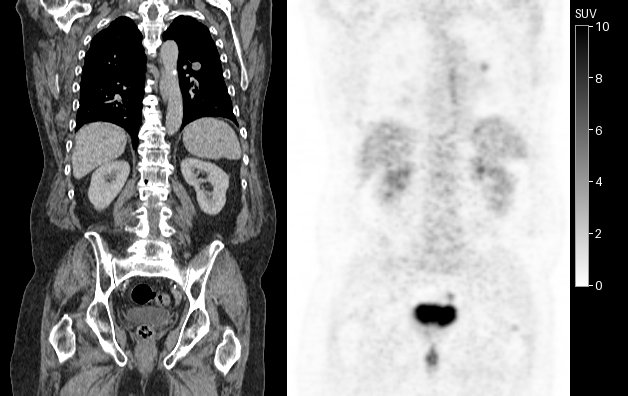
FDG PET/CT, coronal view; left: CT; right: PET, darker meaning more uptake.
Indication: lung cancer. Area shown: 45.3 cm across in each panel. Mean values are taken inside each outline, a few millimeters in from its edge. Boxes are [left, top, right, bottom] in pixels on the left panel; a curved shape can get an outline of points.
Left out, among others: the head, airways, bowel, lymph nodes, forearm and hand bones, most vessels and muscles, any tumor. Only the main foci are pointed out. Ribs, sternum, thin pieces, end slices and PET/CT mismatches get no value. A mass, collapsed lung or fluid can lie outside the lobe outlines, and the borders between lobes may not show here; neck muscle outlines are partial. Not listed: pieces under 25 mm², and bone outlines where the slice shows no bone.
The plane lies in the back part of the trunk.
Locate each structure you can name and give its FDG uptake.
Structures:
- Left kidney: [180, 158, 228, 213]; SUVmean 2.7, similar to the liver
- Right kidney: [88, 160, 128, 207]; SUVmean 2.9, similar to the liver
- Liver: [71, 122, 125, 177]; SUVmean 2.6
- Left lower lobe: [178, 53, 236, 128]; SUVmean 0.6, well below the liver
- Right lower lobe: [75, 64, 144, 149]; SUVmean 0.7, well below the liver
- Left upper lobe: [163, 17, 217, 53]; SUVmean 0.5, well below the liver
- Right upper lobe: [81, 17, 144, 80]; SUVmean 0.5, well below the liver
- Spleen: [183, 118, 240, 159]; SUVmean 2.4, similar to the liver
- Aorta: [160, 41, 182, 134]; SUVmean 1.8, below the liver
- Left gluteus medius: [211, 250, 245, 327]; SUVmean 0.9
- Right gluteus medius: [49, 238, 90, 320]; SUVmean 0.7
- Left gluteus minimus: [206, 298, 219, 324]; SUVmean 0.8
- Right gluteus minimus: outline 89,289 92,289 92,292 88,297 87,305 85,306 83,311 79,312 78,314 73,314 81,305 82,300 88,296
- Left psoas: [173, 176, 193, 222]; SUVmean 0.8
- Left iliacus: [193, 251, 203, 264]
- Right psoas: [115, 175, 135, 220]; SUVmean 0.9
- Left ilium, acetabulum and ischium: outline 213,240 219,240 222,247 209,268 203,283 203,309 208,319 207,329 184,356 179,357 170,369 166,369 163,360 173,350 178,341 190,305 185,294 185,283 187,282 189,270 190,268 203,267 206,264 209,246; SUVmean 0.7
- Right ilium, acetabulum and ischium: [85, 231, 125, 365]; SUVmean 0.9
- Sacrum: [112, 255, 187, 288]; SUVmean 1.8
- Left femur: [214, 328, 239, 374]; SUVmean 0.4
- Right femur: [49, 315, 74, 363]; SUVmean 0.4
- Right humerus: [40, 0, 67, 14]; SUVmean 0.6
- Left scapula: outline 207,0 229,0 230,2 231,25 239,45 241,61 247,79 245,89 242,89 241,85 242,69 227,15 221,8 215,7; SUVmean 1.4
- Right scapula: [54, 0, 90, 33] and [56, 79, 57, 89]; SUVmean 1.1
- Vertebrae (parts of 16 levels): [148, 0, 156, 1] and [171, 0, 175, 5] and [140, 2, 167, 10] and [137, 9, 168, 27] and [143, 28, 160, 42] and [145, 43, 159, 52] and [145, 79, 153, 89] and [145, 88, 150, 91] and [143, 96, 154, 100] and [143, 101, 158, 113] and [138, 113, 163, 134] and [138, 133, 168, 147] and [138, 148, 172, 168] and [138, 167, 170, 187] and [138, 186, 167, 198] and [131, 206, 146, 219] and [160, 206, 172, 219] and [126, 218, 148, 235] and [159, 220, 174, 235] and [127, 240, 170, 258]; SUVmean 2.1
- Right ribs: [124, 13, 135, 18] and [98, 19, 109, 27] and [138, 24, 141, 29] and [84, 36, 90, 44] and [79, 51, 83, 59] and [76, 66, 80, 74] and [73, 83, 78, 91] and [73, 99, 78, 110] and [69, 120, 75, 130] and [66, 139, 71, 151] and [65, 163, 69, 174] and [68, 190, 73, 198]
- Left ribs: [166, 11, 203, 18] and [209, 26, 216, 35] and [216, 39, 221, 48] and [220, 54, 225, 61] and [223, 69, 229, 78] and [228, 86, 233, 95] and [232, 105, 237, 115] and [240, 128, 245, 136] and [243, 154, 247, 162] and [242, 178, 245, 187]
On PET there is increased uptake at [190, 165, 197, 174] and [204, 169, 208, 172], in or next to the left kidney (highest among them: peak SUV 5.9 in this picture). On PET there is increased uptake at [99, 193, 103, 196] and [100, 169, 121, 189], in or next to the right kidney (brightest of these: peak SUV 5.1 in this picture).
There is a focus of increased uptake in the chest, left of the midline, next to the aorta (peak SUV 4.3 in this picture), at [163, 77, 166, 80].
There is increased uptake outside the named organs at [139, 349, 149, 365] (peak SUV 6.4 in this picture). Uptake is also increased at [126, 304, 169, 327] (peak above SUV 10, the top of the scale).